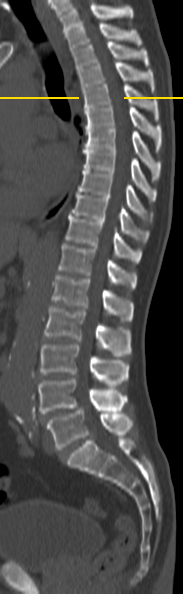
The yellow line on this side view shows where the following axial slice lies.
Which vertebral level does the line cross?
Level: T5.
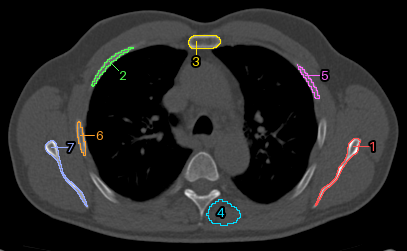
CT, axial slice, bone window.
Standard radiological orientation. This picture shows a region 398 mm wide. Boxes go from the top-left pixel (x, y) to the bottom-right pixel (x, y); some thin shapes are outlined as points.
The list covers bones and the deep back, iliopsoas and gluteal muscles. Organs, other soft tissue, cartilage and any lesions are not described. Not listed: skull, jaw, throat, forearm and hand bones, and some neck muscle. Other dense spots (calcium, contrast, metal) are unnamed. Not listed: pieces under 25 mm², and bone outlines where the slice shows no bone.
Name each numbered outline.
1: left scapula
2: right rib 3
3: sternum
4: left paraspinal muscles
5: left rib 3
6: right rib 4
7: right scapula
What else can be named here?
T5: (186, 152) to (217, 182) and (184, 190) to (219, 214)
Left rib 4: (318, 119) to (325, 148)
Left rib 5: (291, 166) to (314, 198)
Right rib 5: (91, 173) to (117, 202)
Right rib 6: (171, 179) to (181, 193)
Right paraspinal muscles: (164, 199) to (197, 223)